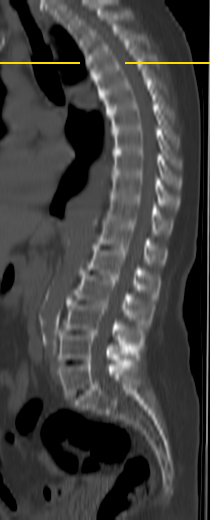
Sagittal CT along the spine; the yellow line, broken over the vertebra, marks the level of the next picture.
The line crosses the T4 vertebral body.
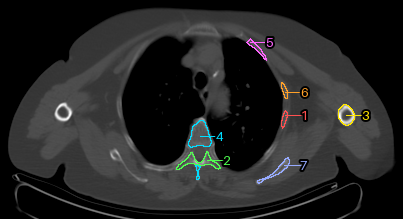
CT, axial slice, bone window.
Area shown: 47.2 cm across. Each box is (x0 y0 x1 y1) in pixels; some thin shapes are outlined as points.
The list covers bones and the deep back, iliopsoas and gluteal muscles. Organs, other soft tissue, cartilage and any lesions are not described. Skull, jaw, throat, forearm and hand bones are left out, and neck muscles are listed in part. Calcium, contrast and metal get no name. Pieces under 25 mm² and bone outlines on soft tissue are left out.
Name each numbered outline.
1: left rib
2: T5
3: left humerus
4: T4
5: left rib
6: left rib
7: left scapula
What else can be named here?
Sternum: (186 22 218 36)
Right humerus: (54 102 72 121)
Right scapula: (110 148 146 181)
Left paraspinal muscles: (201 166 222 183)
Right paraspinal muscles: (174 165 195 182)
Right ribs: outline 150,36 155,40 145,49 128,72 130,56 and (117 98 122 118) and (125 135 135 151) and outline 187,148 185,160 174,168 157,170 144,165 145,163 159,166 172,164 182,156
Left rib: (260 143 276 163) and (210 147 217 163)